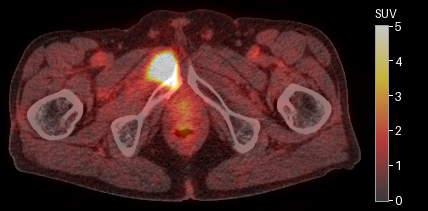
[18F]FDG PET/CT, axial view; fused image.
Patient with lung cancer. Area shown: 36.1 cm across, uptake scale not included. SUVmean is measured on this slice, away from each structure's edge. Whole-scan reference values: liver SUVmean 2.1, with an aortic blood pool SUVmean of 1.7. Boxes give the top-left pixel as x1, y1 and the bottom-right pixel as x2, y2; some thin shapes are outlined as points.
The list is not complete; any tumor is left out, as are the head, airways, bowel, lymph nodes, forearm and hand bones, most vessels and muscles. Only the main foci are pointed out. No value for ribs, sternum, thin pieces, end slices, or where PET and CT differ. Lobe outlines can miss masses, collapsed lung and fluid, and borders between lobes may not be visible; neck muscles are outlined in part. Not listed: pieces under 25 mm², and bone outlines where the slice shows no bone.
The slice passes through the pelvis.
[{"structure": "left gluteus maximus", "location": "x1=209 y1=131 x2=342 y2=189", "uptake": "mean SUV 0.6"}, {"structure": "right gluteus maximus", "location": "x1=26 y1=139 x2=167 y2=189", "uptake": "mean SUV 0.6"}, {"structure": "left iliopsoas muscle", "location": "x1=271 y1=70 x2=288 y2=87", "uptake": "mean SUV 1.0"}, {"structure": "right iliopsoas muscle", "location": "x1=69 y1=74 x2=87 y2=93", "uptake": "mean SUV 0.8"}, {"structure": "left ischium and pubis", "location": "outline 189,65 232,113 258,120 258,135 250,149 245,152 235,149 228,123 189,84", "uptake": "mean SUV 0.5"}, {"structure": "right ischium and pubis", "location": "outline 175,63 178,63 181,84 168,98 148,111 142,120 133,153 125,155 115,143 112,122 141,113 152,93 172,75", "uptake": "mean SUV 0.6"}, {"structure": "left femur", "location": "x1=277 y1=84 x2=331 y2=134", "uptake": "mean SUV 0.5"}, {"structure": "right femur", "location": "x1=27 y1=89 x2=82 y2=140", "uptake": "mean SUV 0.4"}]
There is increased uptake at x1=148 y1=53 x2=176 y2=86 (peak above the display maximum of SUV 5).